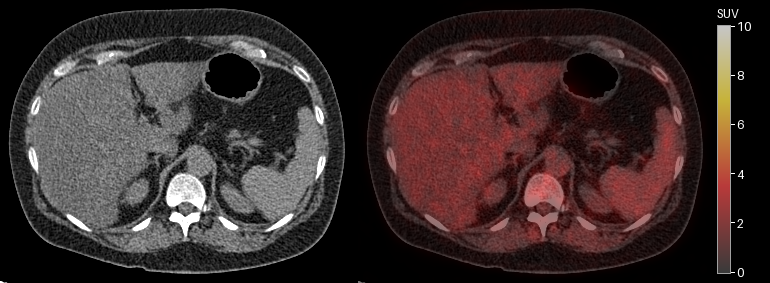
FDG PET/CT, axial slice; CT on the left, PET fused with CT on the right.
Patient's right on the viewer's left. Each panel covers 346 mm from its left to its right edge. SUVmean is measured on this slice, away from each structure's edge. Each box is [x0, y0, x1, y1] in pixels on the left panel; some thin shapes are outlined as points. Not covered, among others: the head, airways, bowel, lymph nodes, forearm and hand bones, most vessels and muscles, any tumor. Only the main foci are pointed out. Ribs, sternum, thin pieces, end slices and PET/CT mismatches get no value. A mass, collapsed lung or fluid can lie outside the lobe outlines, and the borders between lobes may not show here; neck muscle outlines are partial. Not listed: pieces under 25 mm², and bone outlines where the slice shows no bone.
The slice passes through the abdomen.
| Structure | Location | Uptake |
|---|---|---|
| left adrenal | [223, 161, 231, 173] | - |
| right adrenal | [144, 154, 160, 167] | - |
| left kidney | [220, 182, 253, 214] | - |
| right kidney | [121, 178, 148, 204] | - |
| liver | [35, 62, 205, 226] | mean SUV 1.9 |
| pancreas | [226, 130, 240, 138] | - |
| spleen | [241, 108, 319, 218] | mean SUV 2.0 |
| stomach with its contents | [201, 51, 262, 103] | mean SUV 0.2 |
| aorta | [186, 147, 213, 175] | mean SUV 1.6 |
| IVC | [151, 142, 170, 152] | - |
| portal or splenic vein | [241, 138, 260, 147] and [275, 151, 285, 164] and [138, 116, 147, 123] | - |
| left paraspinal muscles | [191, 219, 256, 250] | mean SUV 1.4 |
| right paraspinal muscles | [117, 222, 180, 249] | mean SUV 1.3 |
| vertebra | [166, 173, 205, 206] and [169, 213, 199, 237] | mean SUV 2.4 |
| right ribs | [55, 67, 60, 73] and [32, 96, 39, 113] and [29, 147, 36, 169] and [66, 215, 88, 229] and [132, 219, 148, 230] | - |
| left ribs | [294, 65, 308, 80] and [315, 105, 322, 123] and [317, 156, 325, 177] and [266, 213, 293, 230] and [219, 217, 237, 229] | - |